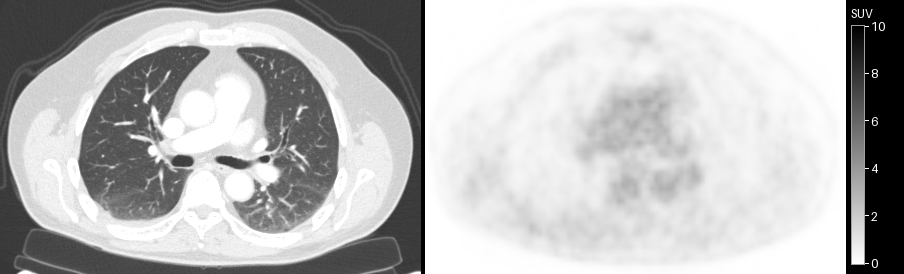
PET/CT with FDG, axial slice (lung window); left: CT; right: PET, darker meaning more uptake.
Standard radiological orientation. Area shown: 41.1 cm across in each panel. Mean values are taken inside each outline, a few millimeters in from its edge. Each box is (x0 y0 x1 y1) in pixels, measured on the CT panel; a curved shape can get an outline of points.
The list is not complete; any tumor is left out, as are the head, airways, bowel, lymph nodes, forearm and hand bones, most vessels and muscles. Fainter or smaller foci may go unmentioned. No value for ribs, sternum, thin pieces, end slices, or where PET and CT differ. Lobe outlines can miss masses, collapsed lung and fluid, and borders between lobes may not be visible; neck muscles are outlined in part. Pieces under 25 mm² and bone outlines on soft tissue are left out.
Chest.
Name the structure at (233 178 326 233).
Left lower lobe, SUVmean 1.0.
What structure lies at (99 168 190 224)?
Right lower lobe, SUVmean 0.9.
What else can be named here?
Left scapula: outline 361,169 368,169 373,172 373,175 362,182 353,192 348,213 335,229 335,225 346,212 348,197
Left upper lobe: (238 46 338 194); SUVmean 0.6
Left ribs: outline 328,92 337,103 343,120 344,136 346,137 344,138 344,143 342,143 339,136 and (335 169 346 196) and outline 223,203 231,216 254,231 264,234 295,232 301,236 283,247 251,242 233,230 220,210 and (315 204 332 228)
Right deep back muscles: (165 225 197 247); SUVmean 1.4
Left deep back muscles: (207 226 241 251); SUVmean 1.0
Aorta: (181 91 214 125) and (224 172 252 200); SUVmean 2.7
Vertebrae (parts of two levels): (185 172 221 207) and (187 212 195 216) and (210 212 218 216) and (185 217 221 237); SUVmean 2.5
Right ribs: (122 43 152 67) and (76 97 92 133) and (68 158 78 187) and (79 195 95 219) and outline 184,204 186,210 182,217 161,236 125,239 114,236 108,228 150,228 176,214
Right upper lobe: (78 46 209 203); SUVmean 0.6
Sternum: (200 30 232 44)
Pulmonary artery: (173 74 247 151) and (256 164 277 179); SUVmean 2.7
Right scapula: outline 48,159 52,159 58,164 61,175 62,199 75,214 76,221 63,207 59,196 57,176 43,165